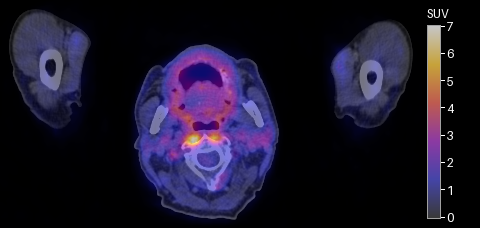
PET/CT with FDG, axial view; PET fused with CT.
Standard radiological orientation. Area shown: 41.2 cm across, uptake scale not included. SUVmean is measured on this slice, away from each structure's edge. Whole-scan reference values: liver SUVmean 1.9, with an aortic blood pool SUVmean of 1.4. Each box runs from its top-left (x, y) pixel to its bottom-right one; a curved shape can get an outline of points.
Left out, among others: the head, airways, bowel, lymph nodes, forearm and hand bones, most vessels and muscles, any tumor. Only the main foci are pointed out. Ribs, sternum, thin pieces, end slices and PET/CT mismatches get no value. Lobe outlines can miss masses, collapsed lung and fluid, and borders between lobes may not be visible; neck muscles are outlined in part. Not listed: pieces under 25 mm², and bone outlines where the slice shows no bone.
Level of the upper cervical spine.
The left humerus is at (360, 59) to (382, 99), SUVmean about 0.6. Right humerus, (40, 48) to (61, 90), SUVmean about 0.5. The cervical vertebra is at (182, 135) to (231, 189), SUVmean about 1.2.
Increased uptake at the level of the upper neck, near the midline, next to the spine covers (169, 54) to (235, 147) (peak SUV 6.9 in this picture). There is a focus of increased uptake at the level of the upper neck, right of the midline, beside the spine (peak SUV 3.2 in this picture), at (170, 150) to (177, 157). A focus of increased uptake lies at the level of the upper neck, far left of the midline, at (252, 136) to (267, 144); peak SUV 2.9 in this picture.